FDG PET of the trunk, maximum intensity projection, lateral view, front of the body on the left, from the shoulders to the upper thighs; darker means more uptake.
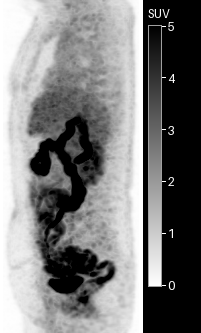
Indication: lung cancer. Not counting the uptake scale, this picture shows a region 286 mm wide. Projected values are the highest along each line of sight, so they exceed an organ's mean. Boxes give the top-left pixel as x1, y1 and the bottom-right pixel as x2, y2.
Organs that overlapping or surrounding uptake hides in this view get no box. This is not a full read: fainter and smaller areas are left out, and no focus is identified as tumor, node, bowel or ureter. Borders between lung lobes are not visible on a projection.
| Structure | Location | Uptake |
|---|---|---|
| liver | x1=22 y1=83 x2=111 y2=176 | projected value about SUV 3.0 |
| urinary bladder | x1=43 y1=260 x2=94 y2=296 | peak above SUV 5, the top of the scale |
| kidney region | x1=65 y1=137 x2=106 y2=197 | peak above SUV 5, the top of the scale |
Further increased uptake at x1=87 y1=266 x2=114 y2=287 and x1=75 y1=289 x2=89 y2=306 (brightest of these: peak above SUV 5, the top of the scale) lies outside the named organs, though on this projection it may overlap them. There is also increased uptake at x1=29 y1=123 x2=86 y2=227, x1=40 y1=244 x2=109 y2=272 and x1=43 y1=208 x2=64 y2=258 on this projection (brightest of these: peak above SUV 5, the top of the scale).